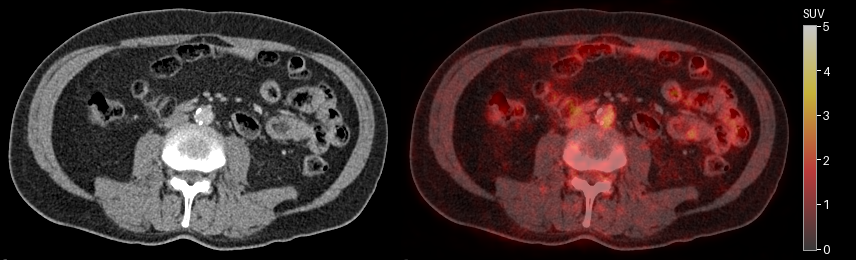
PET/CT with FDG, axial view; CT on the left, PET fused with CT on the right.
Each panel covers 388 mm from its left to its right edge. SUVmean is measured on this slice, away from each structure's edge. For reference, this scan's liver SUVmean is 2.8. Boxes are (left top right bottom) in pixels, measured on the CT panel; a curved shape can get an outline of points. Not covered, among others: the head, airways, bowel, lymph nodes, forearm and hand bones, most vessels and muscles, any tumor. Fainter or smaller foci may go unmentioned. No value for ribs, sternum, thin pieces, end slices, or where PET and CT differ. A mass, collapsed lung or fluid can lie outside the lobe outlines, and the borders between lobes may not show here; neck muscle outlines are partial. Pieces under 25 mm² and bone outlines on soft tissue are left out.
Abdominal level.
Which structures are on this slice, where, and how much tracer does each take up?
Aorta (194 106 213 123): SUVmean about 2.0, below the liver. Inferior vena cava at (166 114 187 126). The left deep back muscles are at (196 192 267 233), SUVmean about 0.7. Right deep back muscles (108 189 181 228): SUVmean about 0.7. Left psoas (226 137 247 182): SUVmean about 0.8. Right psoas (134 134 161 176): SUVmean about 0.8. The vertebra is at (162 141 224 171) and outline 174,178 184,181 189,187 203,181 207,183 207,190 199,191 191,198 185,227 182,225 185,197 179,188 172,185.